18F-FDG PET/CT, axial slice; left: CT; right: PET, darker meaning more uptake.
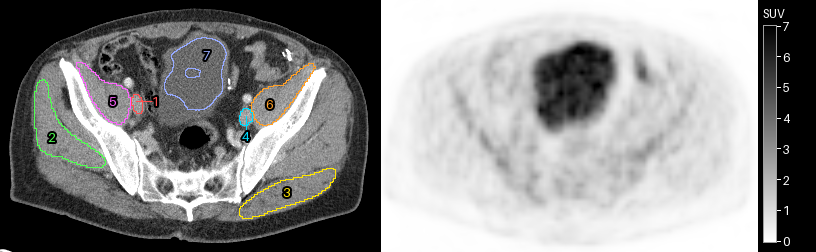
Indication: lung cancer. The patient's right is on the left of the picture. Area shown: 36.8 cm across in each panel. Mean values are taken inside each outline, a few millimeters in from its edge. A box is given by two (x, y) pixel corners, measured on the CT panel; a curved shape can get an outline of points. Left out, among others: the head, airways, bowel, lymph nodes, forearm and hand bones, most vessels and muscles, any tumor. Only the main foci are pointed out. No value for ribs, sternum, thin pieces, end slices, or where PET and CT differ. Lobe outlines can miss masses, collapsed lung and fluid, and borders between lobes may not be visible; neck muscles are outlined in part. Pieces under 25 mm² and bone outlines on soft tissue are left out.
The slice passes through the pelvis.
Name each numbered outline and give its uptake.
1: right iliac vein
2: right gluteus medius, SUVmean about 0.9
3: left gluteus maximus, SUVmean about 0.8
4: left iliac vein
5: right iliopsoas, SUVmean about 1.1
6: left iliopsoas, SUVmean about 1.2
7: urinary bladder, peak over SUV 7, where the scale ends
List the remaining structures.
Left iliac artery: (243, 94)-(252, 102)
Right iliac artery: (123, 77)-(133, 87)
Left deep back muscles: (199, 205)-(224, 218); SUVmean about 0.7
Right deep back muscles: (151, 202)-(184, 218); SUVmean about 0.8
Right gluteus maximus: outline (40, 154) (50, 155) (71, 168) (95, 175) (108, 185) (127, 192) (141, 213) (123, 215) (60, 187) (40, 170); SUVmean about 0.7
Left gluteus medius: outline (339, 85) (347, 94) (347, 108) (338, 156) (312, 167) (277, 171) (296, 146) (323, 127); SUVmean about 0.9
Left gluteus minimus: outline (325, 79) (336, 80) (338, 88) (321, 124) (307, 138) (290, 144) (291, 135) (310, 118) (320, 83); SUVmean about 1.0
Right gluteus minimus: outline (54, 68) (61, 74) (68, 105) (90, 132) (93, 142) (72, 131) (60, 118) (51, 94) (51, 71); SUVmean about 0.9
Left ilium: outline (322, 68) (325, 74) (307, 118) (282, 143) (261, 178) (245, 193) (242, 171) (249, 143) (260, 129) (272, 125) (286, 113) (311, 74); SUVmean about 1.9
Right ilium: outline (62, 59) (78, 72) (96, 111) (125, 132) (135, 145) (138, 185) (133, 193) (120, 184) (96, 135) (85, 127) (72, 108) (68, 83) (60, 67); SUVmean about 1.9
Sacrum: outline (137, 145) (144, 158) (160, 171) (165, 169) (185, 174) (200, 169) (219, 171) (244, 149) (239, 168) (241, 191) (238, 201) (225, 199) (194, 205) (192, 219) (188, 218) (182, 205) (146, 201) (139, 193); SUVmean about 1.8
On PET there is increased uptake at (154, 42)-(232, 127), in or next to the urinary bladder (peak over SUV 7, where the scale ends).